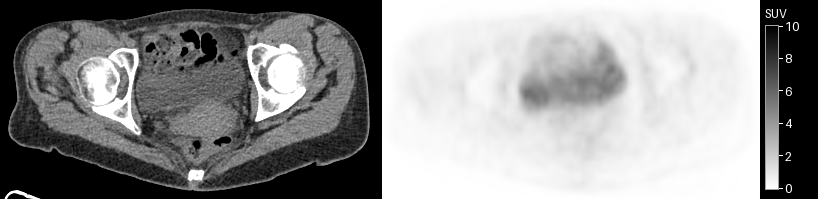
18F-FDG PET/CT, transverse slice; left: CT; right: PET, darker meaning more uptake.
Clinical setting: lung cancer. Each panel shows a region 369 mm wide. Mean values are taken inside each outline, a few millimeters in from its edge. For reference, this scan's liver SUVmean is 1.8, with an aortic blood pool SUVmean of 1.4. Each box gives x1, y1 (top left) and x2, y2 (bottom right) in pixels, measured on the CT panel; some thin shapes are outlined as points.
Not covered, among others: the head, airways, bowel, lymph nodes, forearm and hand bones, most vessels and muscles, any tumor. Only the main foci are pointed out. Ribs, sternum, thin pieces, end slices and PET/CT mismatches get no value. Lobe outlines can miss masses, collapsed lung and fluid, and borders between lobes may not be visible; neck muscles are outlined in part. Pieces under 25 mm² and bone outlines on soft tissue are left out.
The slice passes through the pelvis.
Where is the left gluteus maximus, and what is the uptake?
Outline 344,97 342,115 332,127 273,148 241,164 222,165 230,154 270,129; SUVmean 0.5.
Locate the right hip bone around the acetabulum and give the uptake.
At x1=93 y1=48 x2=138 y2=131; SUVmean 0.9.
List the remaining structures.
Right gluteus medius: x1=24 y1=43 x2=49 y2=96; SUVmean 0.6
Right external iliac or femoral vein: x1=125 y1=39 x2=135 y2=47
Left gluteus minimus: x1=306 y1=39 x2=332 y2=99; SUVmean 0.6
Left external iliac or femoral vein: x1=246 y1=34 x2=254 y2=44
Left external iliac or femoral artery: x1=250 y1=29 x2=258 y2=36
Left gluteus medius: x1=316 y1=42 x2=349 y2=105; SUVmean 0.6
Right gluteus minimus: x1=44 y1=46 x2=61 y2=88
Left femur: x1=268 y1=55 x2=305 y2=92; SUVmean 0.4
Right external iliac or femoral artery: x1=119 y1=32 x2=128 y2=39
Right gluteus maximus: outline 41,100 64,103 116,136 163,149 171,156 171,167 161,167 109,145 50,127 39,113; SUVmean 0.5
Left hip bone around the acetabulum: x1=247 y1=43 x2=305 y2=121; SUVmean 1.0
Urinary bladder: x1=137 y1=69 x2=237 y2=110; peak SUV 5.6 in this picture
Coccyx or lowest sacrum: x1=189 y1=169 x2=203 y2=179
Right femur: x1=78 y1=56 x2=119 y2=105; SUVmean 0.5
Right iliopsoas: x1=78 y1=25 x2=118 y2=50; SUVmean 0.5
Left iliopsoas: x1=259 y1=17 x2=305 y2=44; SUVmean 0.7
Increased uptake in or close to the urinary bladder lies at x1=139 y1=50 x2=240 y2=106; peak SUV 5.6 in this picture.